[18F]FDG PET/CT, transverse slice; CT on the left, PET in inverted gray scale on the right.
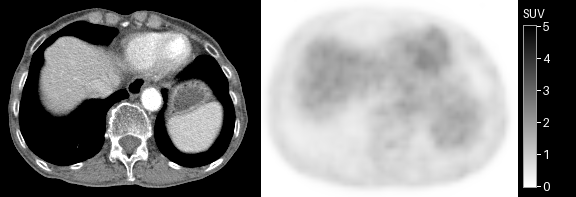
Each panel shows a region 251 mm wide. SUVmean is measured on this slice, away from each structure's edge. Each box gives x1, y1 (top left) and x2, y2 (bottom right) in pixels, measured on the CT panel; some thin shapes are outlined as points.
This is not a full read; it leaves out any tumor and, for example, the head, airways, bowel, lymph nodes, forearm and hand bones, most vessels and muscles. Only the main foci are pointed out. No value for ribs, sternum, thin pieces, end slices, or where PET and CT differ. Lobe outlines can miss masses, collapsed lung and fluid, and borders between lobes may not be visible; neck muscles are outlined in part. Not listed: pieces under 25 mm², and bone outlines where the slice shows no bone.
Level of the lung bases and upper abdomen.
The liver is at x1=42 y1=38 x2=113 y2=109, SUVmean 1.8. Left lower lobe, outline 202,55 214,58 226,78 227,94 234,107 234,129 226,149 217,159 204,165 185,166 174,162 159,149 154,124 166,104 164,128 172,145 182,154 200,154 218,139 224,123 224,109 218,98 203,80 178,82 179,74 and x1=162 y1=89 x2=167 y2=100, SUVmean 0.5. Right lower lobe outline 53,35 57,37 43,50 36,89 40,102 51,115 67,115 85,100 106,100 121,89 127,94 107,109 103,143 97,153 67,165 51,163 37,156 25,142 19,122 31,58: SUVmean 0.5. Right middle lobe: x1=54 y1=21 x2=117 y2=43. The spleen is at x1=168 y1=103 x2=220 y2=151, SUVmean 1.6. Stomach, x1=170 y1=84 x2=207 y2=114, SUVmean 1.4. Myocardium: x1=150 y1=32 x2=193 y2=76. The left ventricle is at x1=165 y1=38 x2=187 y2=62, SUVmean 1.8. Right ventricle, x1=119 y1=32 x2=167 y2=69, SUVmean 1.4. The aorta is at x1=141 y1=89 x2=161 y2=111, SUVmean 1.5. Inferior vena cava, x1=87 y1=75 x2=118 y2=97, SUVmean 1.4. Left deep back muscles, x1=136 y1=160 x2=181 y2=182, SUVmean 0.7. Right deep back muscles x1=79 y1=160 x2=123 y2=179: SUVmean 0.7. The vertebrae (parts of two levels) are at x1=108 y1=103 x2=150 y2=160 and x1=114 y1=152 x2=144 y2=179, SUVmean 1.1. Right ribs at x1=30 y1=38 x2=43 y2=53 and x1=19 y1=72 x2=27 y2=88 and x1=13 y1=101 x2=18 y2=116 and x1=17 y1=130 x2=24 y2=146 and x1=37 y1=160 x2=49 y2=169 and x1=71 y1=163 x2=81 y2=168. Left ribs at x1=205 y1=44 x2=218 y2=57 and x1=222 y1=67 x2=230 y2=77 and x1=230 y1=92 x2=235 y2=103 and x1=235 y1=121 x2=238 y2=136 and x1=207 y1=160 x2=221 y2=169 and x1=168 y1=161 x2=179 y2=168.